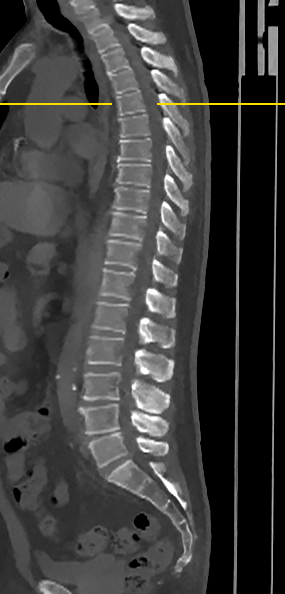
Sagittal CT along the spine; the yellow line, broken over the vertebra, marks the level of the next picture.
The slice is at T5.
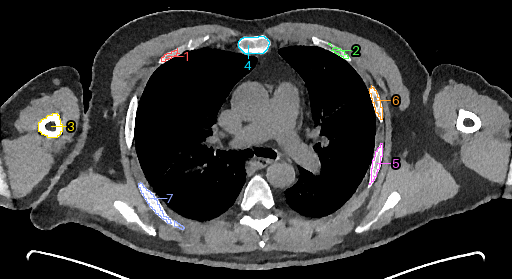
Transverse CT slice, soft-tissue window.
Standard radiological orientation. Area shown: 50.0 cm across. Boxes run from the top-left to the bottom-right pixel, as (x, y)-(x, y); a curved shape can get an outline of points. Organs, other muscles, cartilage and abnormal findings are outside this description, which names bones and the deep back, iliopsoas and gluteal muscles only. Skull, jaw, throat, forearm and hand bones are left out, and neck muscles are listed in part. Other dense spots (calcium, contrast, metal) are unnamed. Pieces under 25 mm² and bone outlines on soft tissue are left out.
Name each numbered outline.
1: right 3rd rib
2: left 3rd rib
3: right humerus
4: sternum
5: left 5th rib
6: left 4th rib
7: right 5th rib
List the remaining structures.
T5 vertebra: (241, 176)-(274, 209) and (240, 216)-(276, 235)
Right 4th rib: (126, 94)-(137, 144)
Left humerus: (457, 110)-(481, 132)
Left scapula: (358, 192)-(400, 230)
Right scapula: outline (116, 201) (128, 205) (132, 212) (154, 232) (149, 234) (139, 224) (127, 220) (115, 206)
Left deep back muscles: (266, 224)-(303, 246)
Right deep back muscles: (215, 227)-(256, 247)